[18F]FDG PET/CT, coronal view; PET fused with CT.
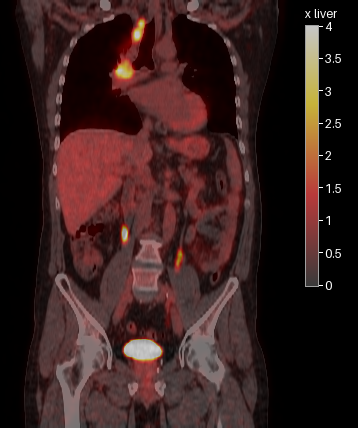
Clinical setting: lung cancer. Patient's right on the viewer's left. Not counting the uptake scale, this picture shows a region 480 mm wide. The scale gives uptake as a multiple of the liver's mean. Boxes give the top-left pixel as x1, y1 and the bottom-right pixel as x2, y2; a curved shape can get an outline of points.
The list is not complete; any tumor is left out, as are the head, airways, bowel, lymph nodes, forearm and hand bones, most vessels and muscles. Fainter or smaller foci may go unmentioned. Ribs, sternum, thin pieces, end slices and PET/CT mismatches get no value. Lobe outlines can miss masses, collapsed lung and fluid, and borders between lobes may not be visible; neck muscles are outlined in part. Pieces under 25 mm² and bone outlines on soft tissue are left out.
The plane lies in the middle of the trunk.
[{"structure": "urinary bladder", "location": "x1=124 y1=344 x2=161 y2=355", "uptake": "peak above 4 times the liver's mean, the top of the scale"}, {"structure": "liver", "location": "x1=56 y1=128 x2=151 y2=233", "uptake": "mean uptake on this slice 1.0 times the whole liver's mean"}, {"structure": "left lower lobe", "location": "x1=211 y1=125 x2=237 y2=136"}, {"structure": "right lower lobe", "location": "x1=60 y1=100 x2=140 y2=140", "uptake": "mean uptake 0.3 times the liver's"}, {"structure": "right middle lobe", "location": "x1=62 y1=84 x2=128 y2=108", "uptake": "mean uptake 0.2 times the liver's"}, {"structure": "left upper lobe", "location": "x1=173 y1=16 x2=235 y2=127", "uptake": "mean uptake 0.2 times the liver's"}, {"structure": "right upper lobe", "location": "x1=64 y1=16 x2=131 y2=86", "uptake": "mean uptake 0.2 times the liver's"}, {"structure": "pancreas", "location": "x1=180 y1=169 x2=196 y2=183", "uptake": "mean uptake 0.6 times the liver's"}, {"structure": "spleen", "location": "x1=225 y1=137 x2=241 y2=190", "uptake": "mean uptake 0.6 times the liver's"}, {"structure": "stomach", "location": "x1=168 y1=137 x2=209 y2=158", "uptake": "mean uptake 0.9 times the liver's"}, {"structure": "myocardium", "location": "outline 184,94 197,94 200,97 206,109 207,121 204,127 200,127 199,130 193,130 192,133 174,133 173,130 168,130 166,125 170,125 171,128 191,128 192,125 197,124 200,118 198,106 193,99 182,99"}, {"structure": "left atrium", "location": "x1=133 y1=81 x2=180 y2=121", "uptake": "mean uptake 0.7 times the liver's"}, {"structure": "right atrium", "location": "x1=145 y1=119 x2=148 y2=124"}, {"structure": "left ventricle", "location": "x1=168 y1=100 x2=199 y2=127", "uptake": "mean uptake 0.8 times the liver's"}, {"structure": "aorta", "location": "x1=162 y1=200 x2=175 y2=243 and x1=156 y1=41 x2=175 y2=58", "uptake": "mean uptake 0.7 times the liver's"}, {"structure": "left iliac artery", "location": "x1=165 y1=284 x2=172 y2=299"}, {"structure": "left iliac vein", "location": "x1=171 y1=309 x2=181 y2=333 and x1=156 y1=281 x2=164 y2=302", "uptake": "mean uptake 0.6 times the liver's"}, {"structure": "right iliac vein", "location": "x1=113 y1=275 x2=131 y2=324", "uptake": "mean uptake 0.7 times the liver's"}, {"structure": "inferior vena cava", "location": "x1=133 y1=159 x2=150 y2=236 and x1=132 y1=122 x2=151 y2=158", "uptake": "mean uptake 0.6 times the liver's"}, {"structure": "portal and splenic vein", "location": "x1=112 y1=166 x2=129 y2=174 and x1=179 y1=166 x2=184 y2=171"}, {"structure": "pulmonary artery", "location": "x1=119 y1=72 x2=147 y2=83 and x1=162 y1=62 x2=175 y2=74", "uptake": "mean uptake 0.6 times the liver's"}, {"structure": "left gluteus medius", "location": "x1=230 y1=291 x2=247 y2=352", "uptake": "mean uptake 0.2 times the liver's"}, {"structure": "right gluteus medius", "location": "x1=39 y1=287 x2=63 y2=368", "uptake": "mean uptake 0.3 times the liver's"}, {"structure": "left gluteus minimus", "location": "x1=217 y1=303 x2=230 y2=355", "uptake": "mean uptake 0.2 times the liver's"}, {"structure": "right gluteus minimus", "location": "x1=59 y1=300 x2=77 y2=358", "uptake": "mean uptake 0.3 times the liver's"}, {"structure": "left iliopsoas", "location": "x1=170 y1=269 x2=224 y2=327 and x1=208 y1=387 x2=215 y2=399", "uptake": "mean uptake 0.2 times the liver's"}, {"structure": "right iliopsoas", "location": "outline 124,241 131,241 129,268 121,287 118,302 109,312 106,324 102,327 94,316 90,315 88,309 82,305 78,297 75,296 72,290 72,281 86,297 90,297 91,300 98,300 105,269 108,268 111,259 119,252", "uptake": "mean uptake 0.3 times the liver's"}, {"structure": "left ilium and acetabulum", "location": "outline 229,278 236,278 238,283 231,296 221,306 213,328 213,343 198,343 190,352 184,352 183,365 180,365 179,347 184,340 185,334 220,299", "uptake": "mean uptake 0.3 times the liver's"}, {"structure": "left inferior pubic (ischiopubic) ramus", "location": "x1=154 y1=381 x2=164 y2=396"}, {"structure": "right ilium and acetabulum", "location": "outline 61,272 67,278 71,293 74,294 78,302 84,306 91,318 95,319 99,327 104,331 111,350 110,368 107,365 108,359 106,355 102,355 98,349 89,349 88,346 80,346 77,343 79,333 77,316 64,294 59,290 55,280 56,275 60,275", "uptake": "mean uptake 0.4 times the liver's"}, {"structure": "right inferior pubic (ischiopubic) ramus", "location": "x1=128 y1=381 x2=137 y2=396"}, {"structure": "left clavicle", "location": "x1=188 y1=0 x2=197 y2=11"}, {"structure": "right clavicle", "location": "x1=100 y1=0 x2=109 y2=8"}, {"structure": "left femur", "location": "x1=187 y1=344 x2=224 y2=390 and x1=217 y1=419 x2=221 y2=427", "uptake": "mean uptake 0.1 times the liver's"}, {"structure": "right femur", "location": "x1=56 y1=344 x2=104 y2=427", "uptake": "mean uptake 0.2 times the liver's"}, {"structure": "vertebrae (parts of two levels)", "location": "x1=135 y1=241 x2=160 y2=261 and x1=132 y1=269 x2=160 y2=290", "uptake": "mean uptake 0.6 times the liver's"}, {"structure": "right ribs", "location": "x1=104 y1=16 x2=113 y2=21 and x1=84 y1=25 x2=93 y2=30 and x1=70 y1=37 x2=76 y2=46 and x1=64 y1=56 x2=68 y2=65 and x1=59 y1=75 x2=63 y2=86 and x1=56 y1=94 x2=60 y2=102 and x1=55 y1=116 x2=59 y2=124 and x1=55 y1=137 x2=58 y2=149 and x1=53 y1=166 x2=55 y2=174 and x1=56 y1=197 x2=58 y2=208"}, {"structure": "left ribs", "location": "x1=187 y1=16 x2=197 y2=21 and x1=209 y1=25 x2=216 y2=30 and x1=224 y1=37 x2=229 y2=46 and x1=231 y1=56 x2=235 y2=65 and x1=234 y1=75 x2=238 y2=83 and x1=236 y1=97 x2=239 y2=105 and x1=236 y1=116 x2=240 y2=127 and x1=239 y1=141 x2=243 y2=152 and x1=245 y1=172 x2=248 y2=180"}]
There is a focus of increased uptake in the chest, near the midline, next to the right upper lobe (peak above 4 times the liver's mean, the top of the scale), at x1=130 y1=19 x2=145 y2=43. There is a focus of increased uptake in the chest, right of the midline, next to the pulmonary artery and the right upper lobe (peak above 4 times the liver's mean, the top of the scale), at x1=114 y1=59 x2=134 y2=77.
Further areas of uptake in the abdomen or pelvis: x1=121 y1=225 x2=127 y2=240 and x1=177 y1=250 x2=181 y2=265; highest among them: peak above 4 times the liver's mean, the top of the scale.